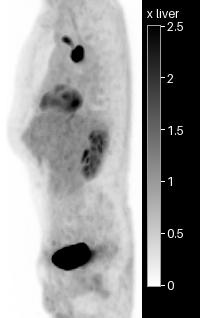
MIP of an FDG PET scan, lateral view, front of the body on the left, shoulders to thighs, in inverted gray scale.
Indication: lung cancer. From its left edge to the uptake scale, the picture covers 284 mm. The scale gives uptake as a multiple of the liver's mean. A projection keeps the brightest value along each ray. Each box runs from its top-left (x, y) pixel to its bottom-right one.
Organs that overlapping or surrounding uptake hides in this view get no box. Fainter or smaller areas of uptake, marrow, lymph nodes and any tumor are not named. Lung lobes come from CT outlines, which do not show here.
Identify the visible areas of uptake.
Heart, (34, 74) to (85, 118), peak above the display maximum of 2.5 x liver. Liver (23, 104) to (112, 198): around 1.1 on the scale as projected. Bladder (51, 242) to (94, 270): peak above the display maximum of 2.5 x liver. The kidney region is at (78, 119) to (112, 185), peak above the display maximum of 2.5 x liver.
Increased uptake at the level of the chest covers (61, 35) to (85, 63) (peak above the display maximum of 2.5 x liver).